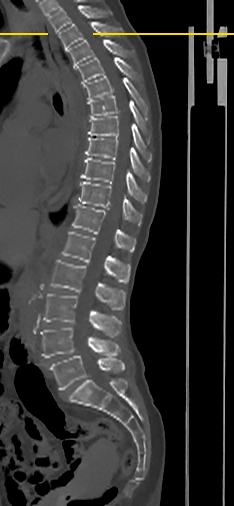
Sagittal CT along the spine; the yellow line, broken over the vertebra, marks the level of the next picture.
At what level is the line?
The line runs through the body of T3.
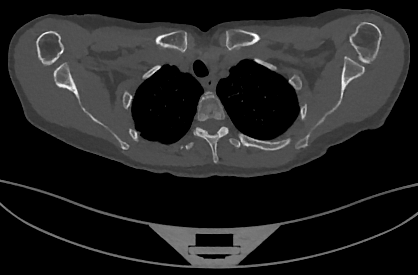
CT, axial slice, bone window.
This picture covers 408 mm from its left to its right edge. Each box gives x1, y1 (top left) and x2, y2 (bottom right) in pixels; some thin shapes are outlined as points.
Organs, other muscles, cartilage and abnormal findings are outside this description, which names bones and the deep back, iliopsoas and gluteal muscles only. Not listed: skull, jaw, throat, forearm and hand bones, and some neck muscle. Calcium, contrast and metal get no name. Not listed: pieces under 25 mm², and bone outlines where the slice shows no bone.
Structures:
- T3 vertebra: x1=196 y1=95 x2=224 y2=121 and x1=200 y1=135 x2=222 y2=163
- Part of T4: x1=228 y1=138 x2=241 y2=147 and x1=185 y1=141 x2=195 y2=150 and x1=219 y1=127 x2=227 y2=135 and x1=196 y1=128 x2=206 y2=137
- Left 1st rib: x1=255 y1=59 x2=275 y2=70
- Left 2nd rib: x1=289 y1=76 x2=302 y2=90
- Left 3rd rib: x1=299 y1=105 x2=305 y2=119
- Left 4th rib: x1=238 y1=134 x2=288 y2=150
- Right 1st rib: x1=142 y1=64 x2=160 y2=79
- Right 2nd rib: x1=124 y1=93 x2=132 y2=109
- Right 3rd rib: x1=130 y1=130 x2=138 y2=141
- Left clavicle: x1=227 y1=30 x2=259 y2=49
- Right clavicle: x1=156 y1=32 x2=187 y2=52
- Left humerus: x1=351 y1=21 x2=382 y2=61
- Right humerus: x1=36 y1=30 x2=63 y2=64
- Left scapula: outline 346,56 362,62 364,72 347,85 338,109 313,130 307,144 297,147 297,142 339,103
- Right scapula: outline 62,64 67,65 77,87 81,106 126,142 127,149 122,149 109,130 94,123 82,111 72,92 64,91 56,84 54,70
- Left deep back muscles: x1=218 y1=139 x2=240 y2=159
- Right deep back muscles: x1=184 y1=139 x2=209 y2=159